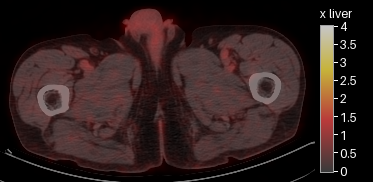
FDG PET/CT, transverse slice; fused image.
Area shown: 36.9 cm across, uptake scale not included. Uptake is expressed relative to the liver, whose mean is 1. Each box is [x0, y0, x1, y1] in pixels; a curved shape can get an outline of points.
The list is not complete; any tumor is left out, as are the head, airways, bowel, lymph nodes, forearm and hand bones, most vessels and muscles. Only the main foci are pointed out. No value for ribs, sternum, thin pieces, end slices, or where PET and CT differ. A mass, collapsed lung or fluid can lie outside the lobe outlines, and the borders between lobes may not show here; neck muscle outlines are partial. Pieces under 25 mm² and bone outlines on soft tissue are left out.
Level of the upper thighs, below the pelvic bones.
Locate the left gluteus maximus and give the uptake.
At [198, 110, 272, 155]; mean uptake 0.2 times the liver's.
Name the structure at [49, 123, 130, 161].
Right gluteus maximus, mean uptake 0.3 times the liver's.
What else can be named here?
Left femur: [249, 72, 280, 104]; mean uptake 0.2 times the liver's
Right femur: [37, 84, 69, 115]; mean uptake 0.2 times the liver's